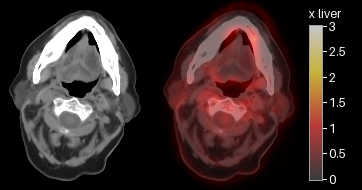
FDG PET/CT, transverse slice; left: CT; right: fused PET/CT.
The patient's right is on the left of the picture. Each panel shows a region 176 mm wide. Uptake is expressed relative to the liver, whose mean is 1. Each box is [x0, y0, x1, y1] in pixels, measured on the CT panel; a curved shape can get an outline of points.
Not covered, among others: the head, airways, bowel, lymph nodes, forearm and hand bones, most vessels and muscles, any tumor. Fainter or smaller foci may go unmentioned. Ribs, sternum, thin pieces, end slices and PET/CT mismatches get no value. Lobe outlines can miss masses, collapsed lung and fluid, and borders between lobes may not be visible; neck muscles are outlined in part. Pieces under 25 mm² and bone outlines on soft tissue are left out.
Level of the upper cervical spine.
| Structure | Location | Uptake |
|---|---|---|
| cervical vertebra | [54, 98, 91, 119] | mean uptake 0.9 times the liver's |